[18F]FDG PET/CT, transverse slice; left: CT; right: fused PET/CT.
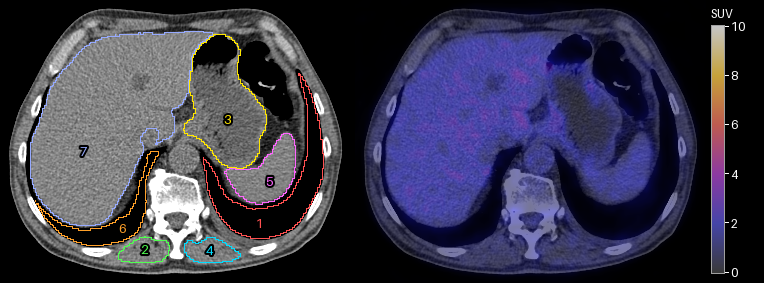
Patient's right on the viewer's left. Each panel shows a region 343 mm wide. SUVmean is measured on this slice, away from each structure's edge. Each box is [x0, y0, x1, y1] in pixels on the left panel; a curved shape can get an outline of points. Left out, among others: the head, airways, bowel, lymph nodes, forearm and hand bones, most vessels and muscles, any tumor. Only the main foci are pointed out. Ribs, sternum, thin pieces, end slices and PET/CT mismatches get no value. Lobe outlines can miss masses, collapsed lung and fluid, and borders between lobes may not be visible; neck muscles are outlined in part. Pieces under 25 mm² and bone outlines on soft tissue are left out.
Lower chest and upper abdomen.
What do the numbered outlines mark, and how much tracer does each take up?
1: left lower lobe, SUVmean about 0.3
2: right deep back muscles, SUVmean about 0.9
3: stomach, SUVmean about 1.1
4: left deep back muscles, SUVmean about 0.8
5: spleen, SUVmean about 1.7
6: right lower lobe, SUVmean about 0.5
7: liver, SUVmean about 2.0
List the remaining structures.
Aorta: [169, 143, 200, 172]; SUVmean about 1.5
Inferior vena cava: [141, 129, 157, 145]
Vertebrae (parts of two levels): [150, 169, 203, 239] and outline 159,228 174,231 176,234 181,230 192,228 192,232 187,233 178,242 178,252 182,254 182,258 170,256 175,245 166,233 156,232; SUVmean about 1.1
Right ribs: [50, 66, 57, 72] and [32, 96, 40, 115] and [19, 142, 26, 161] and [27, 196, 45, 222] and [147, 209, 152, 219] and [82, 248, 109, 255]
Left ribs: [313, 93, 323, 113] and [323, 137, 329, 156] and [307, 193, 322, 218] and [202, 209, 208, 216] and [250, 243, 275, 253]